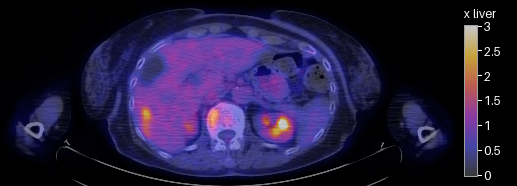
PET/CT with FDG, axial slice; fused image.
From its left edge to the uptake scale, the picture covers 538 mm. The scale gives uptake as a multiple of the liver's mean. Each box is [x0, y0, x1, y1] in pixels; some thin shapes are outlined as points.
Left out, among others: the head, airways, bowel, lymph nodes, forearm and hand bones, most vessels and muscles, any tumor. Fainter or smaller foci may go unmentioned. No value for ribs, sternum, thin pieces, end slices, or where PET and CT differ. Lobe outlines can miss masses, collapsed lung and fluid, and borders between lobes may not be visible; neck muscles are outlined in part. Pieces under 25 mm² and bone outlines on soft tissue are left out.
The slice passes through the abdomen.
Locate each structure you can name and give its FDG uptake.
| Structure | Location | Uptake |
|---|---|---|
| left adrenal gland | [254, 97, 263, 104] | - |
| right adrenal gland | [201, 99, 209, 104] | - |
| left kidney | [252, 113, 291, 141] | mean uptake 2.2 times the liver's |
| right kidney | [186, 120, 196, 133] | - |
| liver | [135, 37, 271, 151] | here 1.0 times the whole liver's mean |
| spleen | [288, 97, 328, 144] | mean uptake 0.7 times the liver's |
| stomach | [251, 55, 289, 101] | mean uptake 0.8 times the liver's |
| aorta | [232, 87, 251, 103] | mean uptake 0.8 times the liver's |
| inferior vena cava | [201, 81, 223, 98] | mean uptake 1.0 times the liver's |
| portal and splenic vein | [195, 70, 205, 78] | - |
| left deep back muscles | [234, 145, 281, 167] | mean uptake 0.4 times the liver's |
| right deep back muscles | [176, 149, 224, 168] | mean uptake 0.5 times the liver's |
| left humerus | [417, 126, 434, 141] | - |
| right humerus | [25, 122, 43, 137] | - |
| vertebrae (parts of two levels) | [207, 103, 243, 150] and [229, 143, 237, 149] and [217, 145, 224, 149] | mean uptake 1.0 times the liver's outside the focus |
| right ribs | [150, 41, 164, 52] and [136, 58, 144, 68] and [130, 78, 136, 87] and [129, 97, 133, 109] and [136, 128, 143, 139] and [184, 145, 196, 150] and [159, 151, 169, 157] | - |
| left ribs | [303, 45, 315, 53] and [323, 60, 330, 70] and [330, 83, 334, 91] and [330, 102, 334, 113] and [314, 129, 323, 140] and [262, 142, 276, 147] and [285, 147, 297, 154] | - |
Increased uptake in or close to the left kidney lies at [272, 117, 289, 134]; peak over 3 x liver, where the scale ends.
A focus of increased uptake lies over the spine, at [212, 112, 214, 120]; peak uptake 2.1 times the liver's mean.
Further areas of uptake in the abdomen or pelvis: [143, 109, 149, 118]; peak uptake 2.5 times the liver's mean.